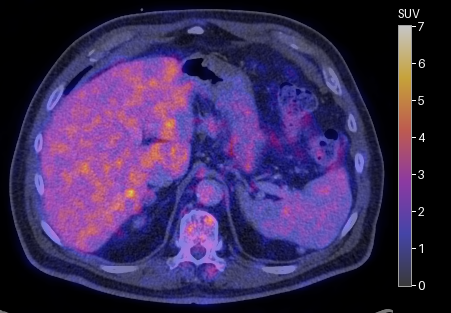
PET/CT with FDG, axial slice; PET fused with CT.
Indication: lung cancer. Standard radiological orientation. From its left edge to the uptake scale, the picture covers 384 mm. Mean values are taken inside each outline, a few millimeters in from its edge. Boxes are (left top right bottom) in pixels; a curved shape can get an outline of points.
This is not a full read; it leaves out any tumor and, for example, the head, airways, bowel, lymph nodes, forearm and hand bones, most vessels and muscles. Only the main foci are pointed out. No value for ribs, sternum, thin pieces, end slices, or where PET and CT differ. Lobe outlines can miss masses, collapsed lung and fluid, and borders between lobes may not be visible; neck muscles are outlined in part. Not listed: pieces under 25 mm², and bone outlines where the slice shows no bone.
Abdominal level.
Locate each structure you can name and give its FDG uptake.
On this slice:
Right adrenal gland: (141 187 158 208)
Right kidney: (135 220 141 226)
Liver: (41 56 194 251); SUVmean about 3.0
Right middle lobe: (67 78 77 89)
Pancreas: (201 115 217 134)
Spleen: (236 166 351 248); SUVmean about 2.0, below the liver
Stomach: (181 53 266 172); SUVmean about 1.4; in or next to it: peak SUV 4.5 in this picture
Aorta: (196 180 223 205); SUVmean about 2.3, below the liver
Inferior vena cava: (147 169 172 186); SUVmean about 1.6, below the liver
Portal and splenic vein: (259 183 294 195) and (132 129 141 140)
Left deep back muscles: (202 264 263 286); SUVmean about 0.9
Right deep back muscles: (136 264 192 285); SUVmean about 1.0
Vertebra: (167 210 225 269); SUVmean about 2.5
Right ribs: (47 87 61 109) and (35 135 41 151) and (35 175 43 194) and (42 223 61 245) and (102 266 137 272)
Left ribs: (324 69 340 94) and (349 115 355 131) and (355 153 362 171) and (341 213 355 235) and (261 266 294 272)